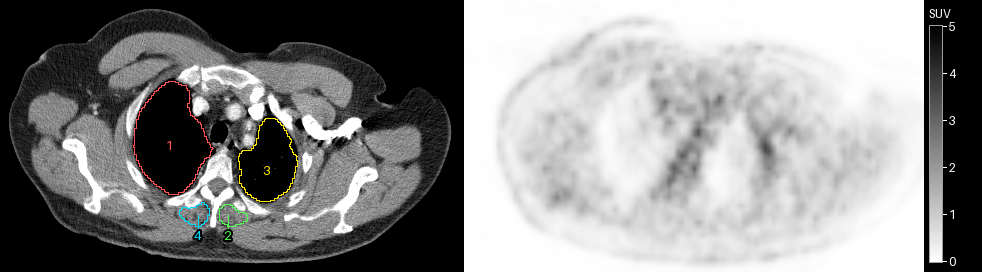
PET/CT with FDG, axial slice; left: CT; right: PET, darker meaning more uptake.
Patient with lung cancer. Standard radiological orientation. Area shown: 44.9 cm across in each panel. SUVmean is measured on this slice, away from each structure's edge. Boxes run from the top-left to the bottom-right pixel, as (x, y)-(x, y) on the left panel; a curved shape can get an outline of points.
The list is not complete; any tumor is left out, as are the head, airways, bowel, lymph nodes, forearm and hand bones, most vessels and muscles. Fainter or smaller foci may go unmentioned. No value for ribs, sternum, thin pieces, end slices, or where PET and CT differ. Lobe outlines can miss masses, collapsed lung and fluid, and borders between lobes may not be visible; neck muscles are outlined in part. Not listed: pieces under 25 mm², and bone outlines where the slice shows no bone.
Chest.
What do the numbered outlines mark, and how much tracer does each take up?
1: right upper lobe, SUVmean about 0.4
2: left deep back muscles, SUVmean about 0.9
3: left upper lobe, SUVmean about 0.4
4: right deep back muscles, SUVmean about 0.8
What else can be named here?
Left clavicle: (250, 86)-(262, 102)
Left scapula: outline (367, 166) (374, 168) (377, 176) (360, 187) (355, 203) (345, 213) (344, 220) (351, 227) (349, 230) (334, 231) (339, 215) (333, 211) (308, 220) (299, 217) (285, 219) (289, 213) (308, 217) (332, 207) (346, 194) (354, 173); SUVmean about 0.9
Right scapula: outline (68, 136) (85, 140) (87, 159) (95, 176) (108, 187) (134, 193) (142, 205) (140, 210) (120, 192) (117, 195) (113, 192) (101, 201) (100, 207) (105, 207) (105, 211) (100, 207) (93, 211) (85, 206) (92, 188) (80, 172) (76, 156) (63, 146); SUVmean about 1.2
Sternum: (201, 65)-(257, 87)
Vertebrae (parts of two levels): (204, 153)-(232, 183) and (201, 187)-(210, 195) and (221, 188)-(232, 195) and (210, 193)-(232, 226) and (185, 196)-(200, 206) and (235, 201)-(244, 209); SUVmean about 2.3
Right ribs: (178, 71)-(185, 81) and (127, 91)-(146, 134) and (128, 162)-(144, 187) and (168, 177)-(202, 204)
Left ribs: (268, 96)-(290, 127) and (302, 153)-(310, 170) and (290, 192)-(303, 204) and (242, 195)-(266, 212)